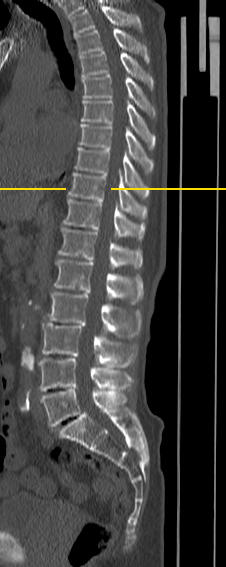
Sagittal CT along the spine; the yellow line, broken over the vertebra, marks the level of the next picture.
The slice is at T10.
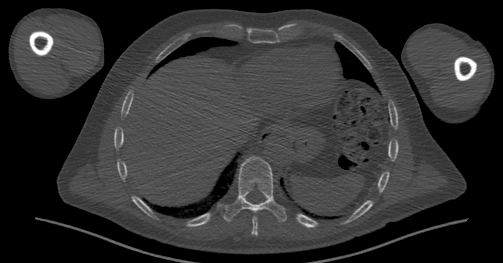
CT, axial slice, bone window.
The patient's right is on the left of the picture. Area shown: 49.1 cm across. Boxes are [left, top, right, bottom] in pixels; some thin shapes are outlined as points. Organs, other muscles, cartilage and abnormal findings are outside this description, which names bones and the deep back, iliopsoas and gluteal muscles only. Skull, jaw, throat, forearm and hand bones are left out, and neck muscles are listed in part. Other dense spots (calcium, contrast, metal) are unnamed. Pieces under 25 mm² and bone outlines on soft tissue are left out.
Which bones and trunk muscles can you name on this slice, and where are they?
Part of T9: [251, 215, 256, 234]. T10 vertebra at [224, 157, 286, 220]. Left 5th rib at [341, 38, 372, 71]. The left 6th rib is at [388, 101, 396, 128]. The left 7th rib is at [388, 140, 396, 160]. Left 8th rib: [377, 172, 389, 191]. Left 9th rib at [342, 201, 372, 223]. Left 10th rib at [296, 214, 316, 226]. Right 5th rib at [156, 35, 187, 62]. Right 6th rib at [120, 90, 133, 116]. Right 7th rib at [114, 129, 122, 149]. Right 8th rib: [117, 160, 126, 182]. The right 9th rib is at [133, 197, 158, 219]. Right 10th rib at [187, 212, 211, 225]. Sternum: [247, 28, 279, 43]. Left humerus: [453, 56, 476, 81]. Right humerus: [29, 30, 53, 56]. Left deep back muscles at [260, 214, 306, 239]. Right deep back muscles at [204, 214, 250, 236].